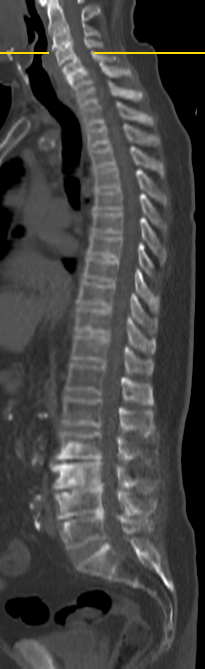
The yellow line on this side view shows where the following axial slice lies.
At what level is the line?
Level: C4.
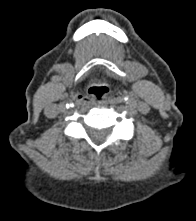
Transverse CT slice, soft-tissue window.
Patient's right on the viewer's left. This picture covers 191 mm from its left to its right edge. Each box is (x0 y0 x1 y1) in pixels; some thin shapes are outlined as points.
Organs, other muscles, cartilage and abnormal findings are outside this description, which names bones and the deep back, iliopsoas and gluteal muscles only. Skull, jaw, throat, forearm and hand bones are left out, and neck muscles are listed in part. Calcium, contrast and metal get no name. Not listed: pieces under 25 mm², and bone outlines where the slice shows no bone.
| Structure | Location |
|---|---|
| C4 vertebra | (66 109 133 138) |
| part of C5 | outline 71,122 81,124 92,144 104,144 114,132 116,138 97,151 84,137 66,134 65,130 |